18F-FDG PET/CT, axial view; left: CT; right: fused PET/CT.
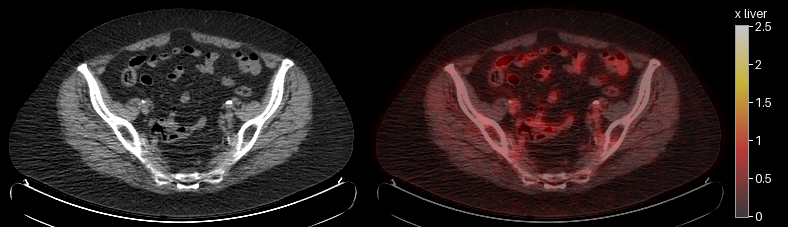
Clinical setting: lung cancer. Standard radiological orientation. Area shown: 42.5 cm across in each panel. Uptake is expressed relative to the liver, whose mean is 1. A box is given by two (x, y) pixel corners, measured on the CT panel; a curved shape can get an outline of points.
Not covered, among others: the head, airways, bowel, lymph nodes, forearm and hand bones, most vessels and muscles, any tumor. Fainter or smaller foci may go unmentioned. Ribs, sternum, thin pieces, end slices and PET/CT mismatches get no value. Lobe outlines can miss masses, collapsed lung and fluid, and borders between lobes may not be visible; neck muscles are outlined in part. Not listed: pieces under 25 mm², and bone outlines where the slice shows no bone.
The slice passes through the pelvis.
The left iliac artery is at (225, 101)-(230, 107). The right iliac artery is at (142, 100)-(149, 105). Left iliac vein: (223, 110)-(232, 120). Right iliac vein: (141, 105)-(148, 114). The left gluteus maximus is at outline (298, 132) (302, 133) (303, 138) (289, 157) (238, 182) (225, 182) (226, 177) (259, 153), mean uptake 0.2 times the liver's. The right gluteus maximus is at outline (68, 133) (94, 143) (144, 171) (155, 187) (145, 189) (93, 168) (68, 142), mean uptake 0.3 times the liver's. The left gluteus medius is at outline (299, 76) (306, 80) (310, 92) (307, 119) (293, 130) (259, 146) (262, 136) (288, 105), mean uptake 0.3 times the liver's. Right gluteus medius outline (65, 84) (72, 86) (78, 107) (84, 115) (116, 141) (121, 150) (66, 130) (58, 106) (59, 91): mean uptake 0.3 times the liver's. Left gluteus minimus at outline (289, 72) (294, 75) (294, 84) (286, 104) (283, 110) (266, 124) (267, 119) (281, 101) (285, 78). The right gluteus minimus is at outline (78, 77) (83, 79) (91, 105) (109, 130) (97, 123) (82, 107) (76, 87). Left iliopsoas outline (273, 75) (276, 78) (267, 106) (256, 117) (241, 119) (231, 108) (233, 100) (238, 99) (244, 104) (260, 100): mean uptake 0.2 times the liver's. Right iliopsoas (100, 86)-(139, 120): mean uptake 0.3 times the liver's. Left ilium, outline (285, 59) (291, 61) (292, 65) (283, 77) (280, 102) (263, 122) (251, 147) (234, 161) (233, 153) (238, 134) (246, 122) (267, 108), mean uptake 0.5 times the liver's. The right ilium is at outline (82, 64) (85, 64) (107, 109) (128, 122) (136, 132) (144, 161) (126, 148) (112, 127) (95, 110) (88, 82) (77, 70), mean uptake 0.5 times the liver's. The sacrum is at (149, 165)-(224, 188), mean uptake 0.3 times the liver's.